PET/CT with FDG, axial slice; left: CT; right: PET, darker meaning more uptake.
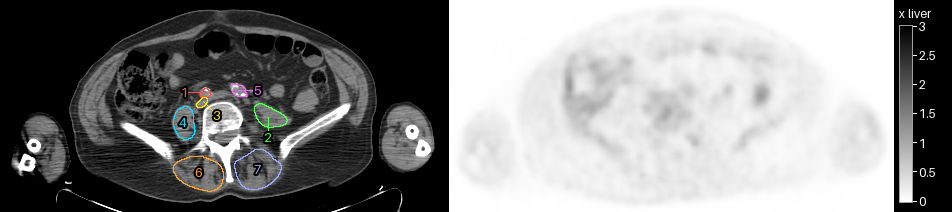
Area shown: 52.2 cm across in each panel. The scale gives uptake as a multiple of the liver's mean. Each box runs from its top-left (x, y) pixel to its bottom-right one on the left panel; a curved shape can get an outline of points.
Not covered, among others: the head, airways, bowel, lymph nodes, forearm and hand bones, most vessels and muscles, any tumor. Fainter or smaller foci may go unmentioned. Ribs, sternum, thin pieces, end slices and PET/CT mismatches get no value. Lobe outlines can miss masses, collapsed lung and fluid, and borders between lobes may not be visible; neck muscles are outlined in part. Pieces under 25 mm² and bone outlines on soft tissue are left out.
Lower abdomen, at the iliac crests.
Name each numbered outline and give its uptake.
1: right common iliac artery
2: left psoas, mean uptake 0.2 times the liver's
3: right common iliac vein
4: right psoas, mean uptake 0.3 times the liver's
5: left common iliac artery
6: right deep back muscles, mean uptake 0.3 times the liver's
7: left deep back muscles, mean uptake 0.3 times the liver's
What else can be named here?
Left common iliac vein: (210, 90) to (229, 99)
Left ilium: outline (346, 104) (349, 107) (341, 117) (300, 139) (283, 157) (281, 143) (288, 136)
Right ilium: outline (131, 126) (162, 142) (167, 148) (167, 154) (163, 156) (143, 139) (131, 133)
Vertebrae (parts of two levels): outline (219, 102) (232, 104) (242, 119) (237, 128) (209, 133) (206, 136) (209, 141) (222, 147) (239, 137) (239, 147) (229, 156) (232, 178) (230, 182) (226, 179) (226, 169) (217, 152) (211, 151) (208, 145) (204, 150) (191, 150) (203, 136) (204, 110) and (240, 137) to (248, 142); mean uptake 0.7 times the liver's